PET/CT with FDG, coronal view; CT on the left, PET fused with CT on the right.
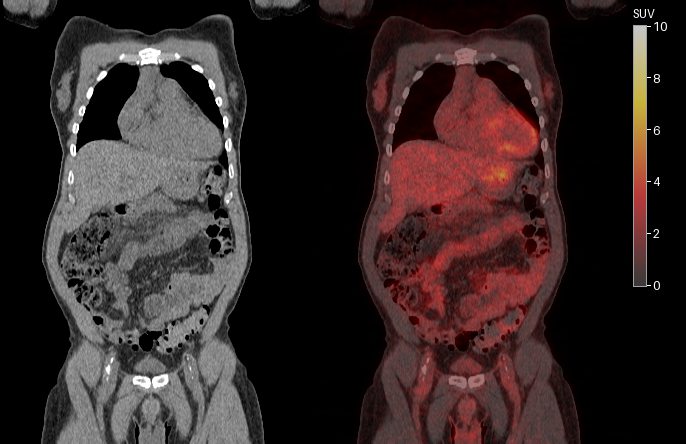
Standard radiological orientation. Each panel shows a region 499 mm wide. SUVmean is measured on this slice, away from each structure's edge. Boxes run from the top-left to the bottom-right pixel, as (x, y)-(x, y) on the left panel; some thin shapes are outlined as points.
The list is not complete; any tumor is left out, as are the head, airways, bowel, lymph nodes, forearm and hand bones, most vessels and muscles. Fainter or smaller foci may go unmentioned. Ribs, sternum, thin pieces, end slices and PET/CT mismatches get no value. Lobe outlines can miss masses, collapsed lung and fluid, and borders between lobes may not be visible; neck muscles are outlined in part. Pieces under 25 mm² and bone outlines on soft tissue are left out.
The plane lies in the front part of the trunk.
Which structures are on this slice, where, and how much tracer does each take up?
| Structure | Location | Uptake |
|---|---|---|
| bladder | (135, 363)-(164, 372) | SUV up to 2.2 here |
| gallbladder | (91, 204)-(101, 213) | - |
| liver | (65, 141)-(189, 231) | mean SUV 2.5 |
| middle lobe of the right lung | (77, 97)-(125, 147) | mean SUV 0.5 |
| upper lobe of the left lung | outline (176, 62) (189, 66) (207, 82) (213, 102) (221, 118) (222, 128) (209, 119) (200, 108) (200, 105) (186, 93) (178, 81) (162, 74) (160, 70) (162, 66) (168, 66) and (219, 152)-(226, 166) | mean SUV 0.5 |
| upper lobe of the right lung | (91, 64)-(137, 98) | mean SUV 0.5 |
| pancreas | (134, 193)-(173, 214) | mean SUV 2.1 |
| stomach with its contents | (162, 167)-(199, 198) and (127, 206)-(135, 216) | mean SUV 2.8; within 1 cm of its outline or inside it: SUV up to 6.0 here |
| heart muscle | outline (188, 109) (203, 116) (217, 129) (221, 145) (217, 153) (212, 156) (196, 156) (174, 140) (172, 132) (174, 118) (180, 112) | mean SUV 3.4 |
| right atrium | (118, 96)-(144, 140) | mean SUV 2.0 |
| left ventricle | (185, 122)-(217, 153) | mean SUV 2.6 |
| right ventricle | (138, 90)-(193, 158) | mean SUV 2.2 |
| aorta | (141, 82)-(143, 87) | - |
| left external iliac or femoral artery | (186, 354)-(198, 383) | mean SUV 1.5 |
| right external iliac or femoral artery | outline (110, 352) (114, 352) (114, 359) (109, 365) (107, 381) (104, 391) (102, 392) (100, 391) (100, 388) (102, 385) (104, 365) | - |
| left femoral vein | (183, 363)-(192, 383) | mean SUV 2.2 |
| right femoral vein | (106, 362)-(118, 391) | mean SUV 1.8 |
| pulmonary artery | (161, 81)-(177, 93) | mean SUV 2.1 |
| left iliopsoas muscle | (199, 341)-(224, 383) | mean SUV 0.6 |
| right iliopsoas muscle | (77, 347)-(103, 385) | mean SUV 0.7 |
| left pubis | (152, 375)-(167, 389) | mean SUV 1.5 |
| right pubic bone near the pubic tubercle | (133, 375)-(149, 387) | mean SUV 1.2 |
| sternum | (138, 49)-(160, 65) | - |
| right ribs | (97, 71)-(106, 80) and (87, 88)-(92, 98) and (79, 107)-(84, 115) and (73, 124)-(78, 134) and (70, 144)-(75, 154) and (68, 170)-(72, 183) | - |
| left ribs | (192, 66)-(201, 72) and (208, 81)-(213, 89) and (216, 97)-(220, 106) and (223, 116)-(227, 126) and (225, 139)-(229, 149) and (229, 165)-(232, 177) and (230, 191)-(231, 196) | - |